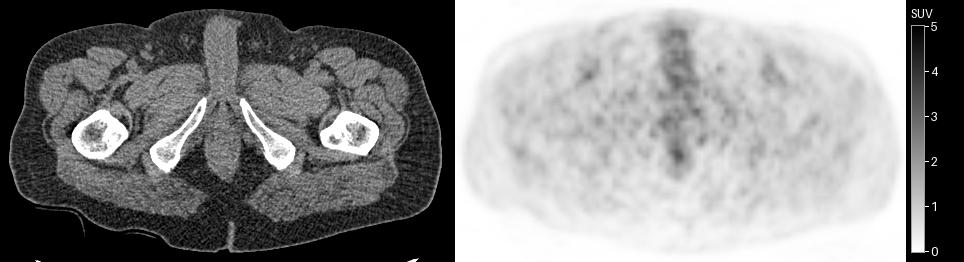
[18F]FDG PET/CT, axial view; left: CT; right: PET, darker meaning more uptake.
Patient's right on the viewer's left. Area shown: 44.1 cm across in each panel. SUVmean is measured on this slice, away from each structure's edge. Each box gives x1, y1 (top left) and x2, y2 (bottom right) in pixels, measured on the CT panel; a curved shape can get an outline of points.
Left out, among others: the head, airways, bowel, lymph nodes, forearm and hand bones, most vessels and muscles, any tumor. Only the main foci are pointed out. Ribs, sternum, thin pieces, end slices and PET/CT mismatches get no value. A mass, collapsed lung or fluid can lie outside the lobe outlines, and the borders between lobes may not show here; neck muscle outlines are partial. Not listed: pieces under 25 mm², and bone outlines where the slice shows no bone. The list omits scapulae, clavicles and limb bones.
Pelvis.
| Structure | Location | Uptake |
|---|---|---|
| left gluteus maximus | x1=253 y1=164 x2=390 y2=219 | SUVmean 0.8 |
| right gluteus maximus | x1=64 y1=163 x2=201 y2=214 | SUVmean 0.7 |
| left hip bone | outline 242,98 266,128 294,146 294,156 287,167 278,170 269,162 262,143 246,122 240,105 | SUVmean 1.1 |
| right hip bone | outline 202,98 205,98 204,113 185,137 175,165 168,171 157,167 149,149 157,141 178,131 | SUVmean 1.0 |